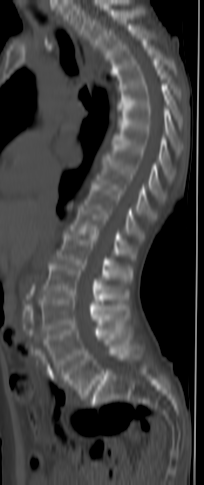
Sagittal CT following the curve of the spine, bone window.
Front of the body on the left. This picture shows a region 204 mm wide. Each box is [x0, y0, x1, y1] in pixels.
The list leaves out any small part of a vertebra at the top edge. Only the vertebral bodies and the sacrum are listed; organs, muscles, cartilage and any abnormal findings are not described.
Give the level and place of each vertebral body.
Vertebral bodies, top to bottom:
C7: [59, 0, 73, 15] (cut by the top edge)
T1: [73, 13, 89, 29]
T2: [84, 23, 103, 41]
T3: [98, 35, 120, 54]
T4: [110, 50, 133, 69]
T5: [117, 65, 143, 84]
T6: [121, 85, 148, 104]
T7: [122, 105, 149, 126]
T8: [119, 125, 148, 146]
T9: [109, 148, 140, 169]
T10: [97, 170, 130, 190]
T11: [87, 188, 117, 214]
T12: [74, 213, 102, 236]
L1: [59, 235, 92, 264]
L2: [46, 265, 79, 294]
L3: [42, 300, 74, 329]
L4: [46, 330, 83, 364]
L5: [69, 358, 99, 394]
Sacrum and coccyx: [91, 365, 180, 474]